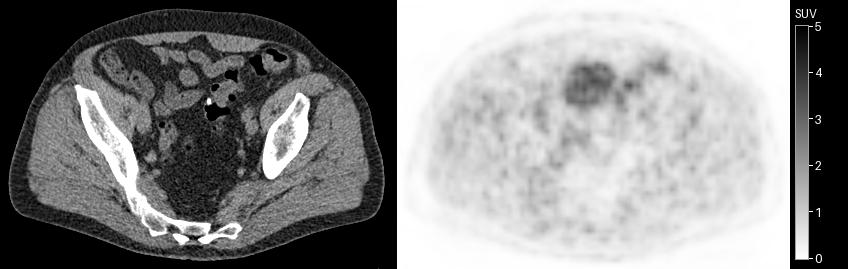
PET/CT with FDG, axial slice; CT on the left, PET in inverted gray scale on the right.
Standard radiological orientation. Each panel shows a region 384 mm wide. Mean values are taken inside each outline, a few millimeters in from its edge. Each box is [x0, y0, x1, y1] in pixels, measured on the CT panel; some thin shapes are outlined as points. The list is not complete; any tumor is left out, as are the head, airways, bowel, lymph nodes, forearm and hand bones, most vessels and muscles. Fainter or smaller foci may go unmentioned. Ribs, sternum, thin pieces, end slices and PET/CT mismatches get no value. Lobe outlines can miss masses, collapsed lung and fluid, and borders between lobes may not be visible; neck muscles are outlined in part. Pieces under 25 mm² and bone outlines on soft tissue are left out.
Pelvic level.
The left iliac artery is at [242, 104, 256, 120]. Right iliac artery: [140, 98, 150, 122]. Left iliac vein: [246, 117, 258, 134]. Right iliac vein at [137, 112, 148, 133]. Left gluteus maximus, [240, 175, 362, 242], SUVmean about 0.7. The right gluteus maximus is at outline 34,178 73,181 107,195 138,218 148,239 134,239 87,214 45,202 32,188, SUVmean about 0.7. Left gluteus medius, [291, 100, 362, 183], SUVmean about 0.8. The right gluteus medius is at [32, 100, 110, 185], SUVmean about 0.9. Left gluteus minimus outline 320,98 330,101 324,142 310,159 293,166 313,131: SUVmean about 0.8. Right gluteus minimus, outline 63,92 73,95 79,120 104,157 105,166 94,162 72,137 60,106, SUVmean about 1.1. The left iliopsoas is at outline 308,74 321,80 319,88 312,93 300,91 294,94 276,119 267,126 263,125 260,109 266,98 289,80, SUVmean about 0.9. The right iliopsoas is at [79, 74, 138, 133], SUVmean about 0.9. Left ilium, [263, 94, 308, 177], SUVmean about 1.1. The right ilium is at outline 75,86 98,95 105,113 130,143 138,167 135,186 142,198 138,208 131,206 125,187 86,131, SUVmean about 1.1. The sacrum is at outline 143,198 154,211 172,220 207,223 211,234 231,223 239,224 241,230 233,239 219,236 203,243 198,234 188,234 188,239 180,243 172,236 176,226 168,222 165,226 167,233 152,236 140,214, SUVmean about 0.9.